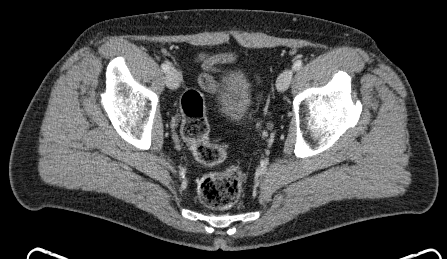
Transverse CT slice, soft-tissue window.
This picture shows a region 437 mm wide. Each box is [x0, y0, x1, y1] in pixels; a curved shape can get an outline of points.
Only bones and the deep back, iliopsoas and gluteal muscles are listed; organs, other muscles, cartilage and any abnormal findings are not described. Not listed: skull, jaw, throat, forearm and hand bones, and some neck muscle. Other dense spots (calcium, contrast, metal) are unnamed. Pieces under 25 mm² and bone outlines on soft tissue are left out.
Pelvic level.
Labeled structures:
- Left ilium and acetabulum: [294, 71, 360, 157]
- Right ilium: [101, 57, 157, 148]
- Sacrum: outline 183,209 206,217 231,217 251,212 259,214 256,219 234,220 234,231 229,234 228,227 206,230 205,220 189,219 183,216
- Left gluteus maximus: [261, 158, 407, 227]
- Right gluteus maximus: outline 46,141 97,155 157,184 167,194 182,222 169,224 122,197 51,179 44,171
- Left gluteus medius: [332, 84, 404, 162]
- Right gluteus medius: [44, 66, 94, 148]
- Left gluteus minimus: outline 366,75 374,81 374,110 370,123 347,147 329,154 360,116 361,80
- Right gluteus minimus: outline 87,58 96,60 99,68 96,100 119,137 117,139 95,125 81,102 81,74
- Left iliopsoas: [294, 49, 360, 88]
- Right iliopsoas: [104, 40, 162, 88]